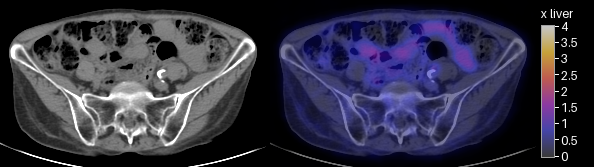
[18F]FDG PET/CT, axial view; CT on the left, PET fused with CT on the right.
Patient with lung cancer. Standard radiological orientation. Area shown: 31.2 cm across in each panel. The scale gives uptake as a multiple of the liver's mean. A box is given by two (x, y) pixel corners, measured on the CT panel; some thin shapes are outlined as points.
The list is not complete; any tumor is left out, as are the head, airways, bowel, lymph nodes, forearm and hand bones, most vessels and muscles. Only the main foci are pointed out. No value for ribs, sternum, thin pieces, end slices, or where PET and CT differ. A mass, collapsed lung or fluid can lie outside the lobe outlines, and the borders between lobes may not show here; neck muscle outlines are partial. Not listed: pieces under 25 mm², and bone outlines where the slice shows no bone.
Pelvic level.
Anatomy and uptake:
- Left iliac artery: (155, 70)-(164, 77)
- Right iliac artery: (99, 65)-(106, 71)
- Left iliac vein: (154, 80)-(168, 90)
- Right iliac vein: (95, 72)-(103, 83)
- Left deep back muscles: (135, 136)-(156, 150); mean uptake 0.3 times the liver's
- Right deep back muscles: (99, 133)-(124, 150); mean uptake 0.4 times the liver's
- Left gluteus maximus: (182, 117)-(207, 138)
- Right gluteus maximus: (59, 124)-(74, 136)
- Left gluteus medius: outline (245, 60) (249, 62) (245, 72) (208, 111) (190, 119) (192, 106) (201, 93); mean uptake 0.3 times the liver's
- Right gluteus medius: outline (21, 66) (42, 78) (64, 100) (71, 114) (69, 121) (44, 104); mean uptake 0.3 times the liver's
- Left iliacus: outline (222, 63) (225, 64) (223, 68) (210, 78) (192, 88) (181, 90) (181, 86) (196, 75) (212, 70)
- Left psoas: (165, 62)-(185, 79); mean uptake 0.3 times the liver's
- Right psoas: (77, 59)-(96, 79); mean uptake 0.3 times the liver's
- Right iliacus: outline (44, 69) (69, 80) (79, 87) (80, 90) (75, 92) (65, 87) (50, 77)
- Left ilium: outline (245, 38) (251, 40) (254, 50) (194, 96) (184, 126) (174, 142) (165, 145) (160, 132) (167, 116) (176, 107) (177, 95) (193, 90) (218, 73); mean uptake 0.3 times the liver's
- Right ilium: outline (15, 44) (23, 47) (39, 69) (80, 98) (95, 125) (94, 144) (86, 144) (80, 137) (66, 96) (43, 75) (12, 57) (11, 49); mean uptake 0.4 times the liver's
- Sacrum: (82, 91)-(177, 143); mean uptake 0.5 times the liver's